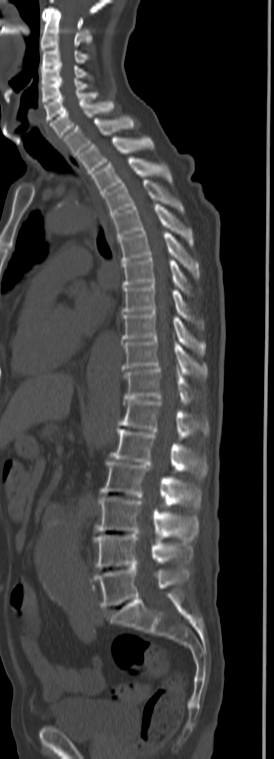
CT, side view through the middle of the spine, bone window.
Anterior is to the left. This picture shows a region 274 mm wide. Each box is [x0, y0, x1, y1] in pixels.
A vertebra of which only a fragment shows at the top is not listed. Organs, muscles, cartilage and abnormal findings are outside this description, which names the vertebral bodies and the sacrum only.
The C1 vertebra is at [42, 9, 49, 20] (front arch). C2: [41, 6, 60, 50] (body and dens). C3: [44, 51, 60, 65]. C4 at [42, 69, 59, 82]. C5: [42, 84, 59, 98]. C6: [46, 99, 62, 116]. C7: [53, 114, 69, 132]. The T1 vertebra is at [66, 130, 88, 151]. T2: [81, 148, 104, 170]. The T3 vertebra is at [95, 167, 117, 190]. The T4 vertebra is at [105, 187, 131, 211]. T5 at [113, 210, 141, 233]. T6: [120, 235, 147, 259]. T7: [125, 261, 152, 284]. T8 at [126, 288, 154, 311]. The T9 vertebra is at [125, 315, 155, 338]. T10: [126, 342, 157, 365]. T11: [128, 369, 160, 397]. T12: [123, 402, 158, 428]. The L1 vertebra is at [117, 429, 152, 461]. The L2 vertebra is at [105, 462, 144, 494]. L3 at [102, 498, 140, 530]. L4: [98, 534, 135, 566]. L5 at [100, 570, 137, 605]. Sacrum and coccyx: [109, 591, 206, 746].